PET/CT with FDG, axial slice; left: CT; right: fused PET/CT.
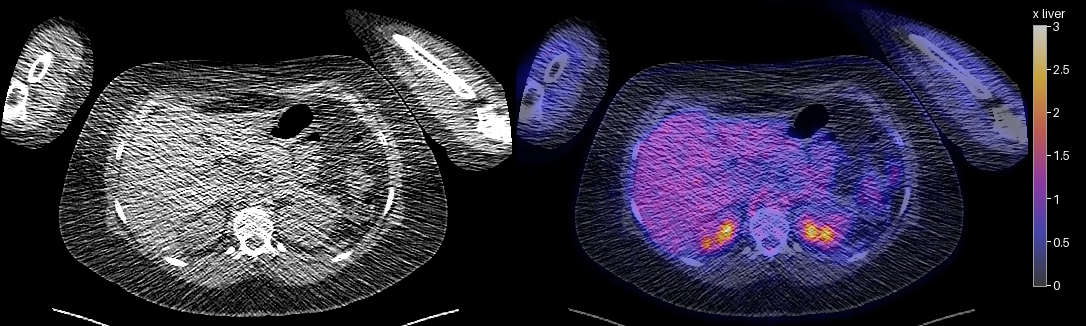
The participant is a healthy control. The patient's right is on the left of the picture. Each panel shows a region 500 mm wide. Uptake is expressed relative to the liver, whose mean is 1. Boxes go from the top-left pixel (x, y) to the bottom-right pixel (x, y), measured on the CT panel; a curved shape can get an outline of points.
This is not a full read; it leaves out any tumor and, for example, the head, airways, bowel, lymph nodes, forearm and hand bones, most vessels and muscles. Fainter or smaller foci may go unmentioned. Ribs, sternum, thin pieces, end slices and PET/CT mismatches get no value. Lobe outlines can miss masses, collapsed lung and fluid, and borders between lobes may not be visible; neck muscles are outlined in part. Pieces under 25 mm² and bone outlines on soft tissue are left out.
Abdominal level.
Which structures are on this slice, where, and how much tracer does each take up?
[{"structure": "left adrenal", "location": "(275, 192) to (284, 200)"}, {"structure": "right adrenal", "location": "(221, 200) to (228, 205)"}, {"structure": "left kidney", "location": "(279, 206) to (335, 243)", "uptake": "about 1.4 x liver"}, {"structure": "right kidney", "location": "(184, 209) to (225, 246)", "uptake": "about 1.6 x liver"}, {"structure": "liver", "location": "(120, 103) to (278, 256)", "uptake": "here 1.0 times the whole liver's mean"}, {"structure": "pancreas", "location": "outline (267, 148) (283, 149) (291, 157) (298, 182) (305, 189) (337, 195) (346, 216) (336, 216) (321, 203) (288, 199) (282, 187) (284, 181) (278, 180) (256, 159) (258, 152)", "uptake": "about 0.8 x liver"}, {"structure": "spleen", "location": "(319, 237) to (355, 253)"}, {"structure": "stomach with its contents", "location": "(262, 100) to (317, 148)", "uptake": "about 0.2 x liver"}, {"structure": "aorta", "location": "(248, 184) to (268, 203)", "uptake": "about 0.8 x liver"}, {"structure": "IVC", "location": "(218, 180) to (241, 196)", "uptake": "about 0.9 x liver"}, {"structure": "left paraspinal muscles", "location": "(260, 255) to (317, 283)", "uptake": "about 0.2 x liver"}, {"structure": "right paraspinal muscles", "location": "(194, 256) to (251, 285)", "uptake": "about 0.2 x liver"}, {"structure": "left humerus", "location": "(482, 126) to (500, 140)"}, {"structure": "vertebra", "location": "(234, 207) to (277, 258)", "uptake": "about 0.7 x liver"}, {"structure": "right ribs", "location": "(117, 146) to (122, 158) and (115, 201) to (125, 220) and (226, 247) to (235, 253) and (164, 258) to (185, 266)"}, {"structure": "left ribs", "location": "(378, 132) to (387, 143) and (385, 190) to (393, 212) and (277, 244) to (285, 250) and (332, 252) to (351, 260)"}]
Increased uptake in or close to the left kidney lies at (291, 225) to (301, 237) and (304, 229) to (314, 239); brightest of these: up to 2.7 x liver. Increased uptake in or close to the right kidney lies at (202, 223) to (215, 241); up to 2.9 x liver.